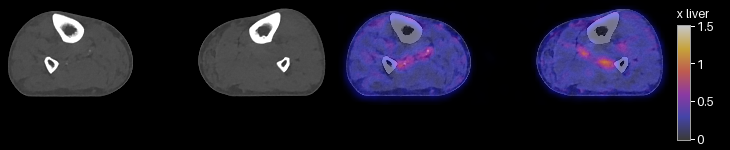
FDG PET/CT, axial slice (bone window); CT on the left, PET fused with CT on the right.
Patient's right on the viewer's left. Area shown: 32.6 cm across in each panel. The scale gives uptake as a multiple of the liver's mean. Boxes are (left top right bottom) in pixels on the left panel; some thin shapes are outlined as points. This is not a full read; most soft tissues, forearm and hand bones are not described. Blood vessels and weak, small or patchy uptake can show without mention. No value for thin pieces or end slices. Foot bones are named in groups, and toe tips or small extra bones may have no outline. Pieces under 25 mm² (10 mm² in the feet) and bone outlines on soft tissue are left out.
The slice passes through the lower legs.
[{"structure": "left fibula", "location": "(276 57 289 71)"}, {"structure": "right fibula", "location": "(44 57 59 72)"}, {"structure": "left tibia", "location": "(249 12 281 43)", "uptake": "mean uptake 0.1 times the liver's"}, {"structure": "right tibia", "location": "(52 12 83 43)", "uptake": "mean uptake 0.1 times the liver's"}]